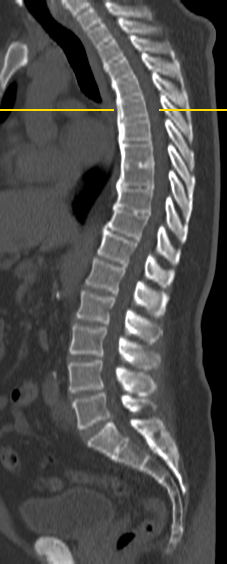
The yellow line on this side view shows where the following axial slice lies.
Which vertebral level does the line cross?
The slice is at T6.
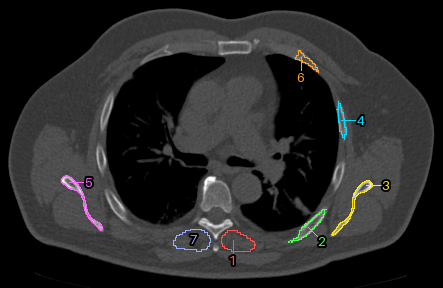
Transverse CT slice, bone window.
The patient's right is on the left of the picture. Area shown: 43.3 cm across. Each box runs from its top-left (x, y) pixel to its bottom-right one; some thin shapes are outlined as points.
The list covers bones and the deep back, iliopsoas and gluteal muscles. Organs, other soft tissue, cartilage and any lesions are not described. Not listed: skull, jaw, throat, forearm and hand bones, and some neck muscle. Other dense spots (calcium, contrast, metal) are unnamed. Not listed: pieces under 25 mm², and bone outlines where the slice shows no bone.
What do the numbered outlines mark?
1: left deep back muscles
2: left 6th rib
3: left scapula
4: left 4th rib
5: right scapula
6: left 3rd rib
7: right deep back muscles
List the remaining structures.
Part of T5: (213, 243) to (218, 249)
T6 vertebra: (201, 180) to (230, 212) and (199, 220) to (232, 237)
Left 5th rib: (332, 163) to (343, 191)
Right 3rd rib: (141, 46) to (170, 63)
Right 4th rib: (101, 92) to (112, 131)
Right 5th rib: (96, 146) to (106, 174)
Right 6th rib: (105, 190) to (129, 223)
Sternum: (217, 40) to (252, 54)